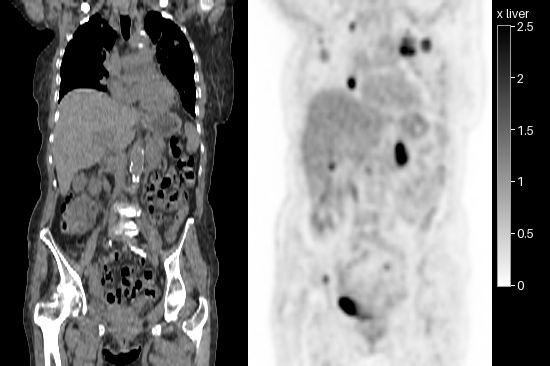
[18F]FDG PET/CT, coronal view; CT on the left, PET in inverted gray scale on the right.
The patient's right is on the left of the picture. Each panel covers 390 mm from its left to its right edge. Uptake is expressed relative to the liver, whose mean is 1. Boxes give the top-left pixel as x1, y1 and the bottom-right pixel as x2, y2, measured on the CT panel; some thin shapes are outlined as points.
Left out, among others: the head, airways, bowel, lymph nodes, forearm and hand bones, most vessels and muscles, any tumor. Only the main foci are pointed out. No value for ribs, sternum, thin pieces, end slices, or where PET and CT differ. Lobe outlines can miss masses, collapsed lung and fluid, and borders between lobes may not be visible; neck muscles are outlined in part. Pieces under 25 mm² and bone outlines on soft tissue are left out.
The plane lies in the middle of the trunk.
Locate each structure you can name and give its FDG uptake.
Bladder x1=91 y1=297 x2=105 y2=312: peak above the display maximum of 2.5 x liver. Right kidney: x1=88 y1=175 x2=102 y2=196. Liver x1=53 y1=91 x2=148 y2=196: here 1.0 times the whole liver's mean. Lower lobe of the right lung: x1=59 y1=91 x2=66 y2=99. Middle lobe of the right lung x1=60 y1=66 x2=107 y2=90: about 0.3 x liver. Upper lobe of the left lung, x1=144 y1=13 x2=195 y2=115, about 0.5 x liver. Upper lobe of the right lung x1=61 y1=16 x2=116 y2=68: about 0.4 x liver. Pancreas at x1=150 y1=135 x2=164 y2=152. Spleen, x1=185 y1=122 x2=198 y2=152, about 0.7 x liver. Stomach with its contents x1=143 y1=113 x2=181 y2=137: about 1.0 x liver. Left lobe of the thyroid at x1=130 y1=9 x2=132 y2=18. The right lobe of the thyroid is at x1=114 y1=6 x2=116 y2=12. The heart muscle is at outline 157,78 168,81 170,87 173,88 173,102 169,108 164,109 164,112 152,112 151,108 143,108 139,102 141,100 146,106 165,105 169,94 162,83 155,83. Left atrium: x1=123 y1=72 x2=151 y2=96. The right atrium is at x1=108 y1=78 x2=132 y2=102, about 0.9 x liver. Left ventricle, x1=141 y1=84 x2=168 y2=105, about 0.9 x liver. The aorta is at x1=130 y1=138 x2=143 y2=190 and x1=130 y1=34 x2=146 y2=46, about 0.8 x liver. Left iliac artery at x1=133 y1=247 x2=137 y2=249. Right iliac artery at x1=104 y1=241 x2=110 y2=249 and x1=92 y1=263 x2=97 y2=268. Left iliac vein: outline 113,235 126,235 127,238 135,238 137,244 143,244 144,247 148,247 148,252 153,253 153,256 157,257 157,265 152,265 148,253 144,252 143,249 131,246 126,240 114,240. The right iliac vein is at x1=84 y1=266 x2=91 y2=274 and x1=108 y1=228 x2=112 y2=237. IVC: x1=114 y1=144 x2=126 y2=193. Portal or splenic vein at x1=103 y1=135 x2=112 y2=146. Pulmonary artery x1=121 y1=50 x2=151 y2=68: about 0.8 x liver. The left gluteus medius is at x1=185 y1=228 x2=206 y2=293, about 0.3 x liver. Right gluteus medius x1=30 y1=241 x2=47 y2=302: about 0.4 x liver. Left gluteus minimus at x1=180 y1=257 x2=190 y2=287. Right gluteus minimus: outline 50,250 58,266 58,277 52,293 49,293 46,299 42,299 42,294 45,293 51,281. Left iliopsoas muscle outline 144,216 156,228 162,250 168,250 169,247 173,247 178,238 180,238 172,256 168,256 167,259 161,259 160,256 155,256 155,253 152,252 141,227: about 0.3 x liver. The right iliopsoas muscle is at outline 94,231 96,231 96,243 91,259 88,265 84,266 81,274 75,274 71,266 68,265 67,260 62,256 61,250 62,253 66,253 67,257 77,263 81,259 84,247 94,234, about 0.4 x liver. Left iliac bone, acetabulum and ischium, outline 188,219 193,219 193,221 190,227 187,228 187,234 181,244 178,257 179,274 184,285 184,302 176,313 176,318 166,321 164,303 168,278 165,263 180,246, about 0.5 x liver. Left ischiopubic ramus at x1=150 y1=325 x2=160 y2=334. Right iliac bone and acetabulum, outline 42,228 48,228 50,237 61,256 80,278 85,297 85,312 82,312 82,303 73,293 59,293 57,290 61,281 59,266 51,247 40,237, about 0.5 x liver. Right ischiopubic ramus: x1=99 y1=325 x2=104 y2=334. Left clavicle: x1=160 y1=0 x2=167 y2=5. Right clavicle: x1=81 y1=3 x2=88 y2=12. Left femur, x1=182 y1=297 x2=207 y2=349, about 0.4 x liver. The right femur is at x1=34 y1=291 x2=80 y2=365, about 0.3 x liver. Left humerus: x1=201 y1=0 x2=211 y2=12. The vertebra is at x1=121 y1=210 x2=126 y2=215 and x1=119 y1=222 x2=129 y2=227. The right ribs are at x1=81 y1=19 x2=88 y2=24 and x1=67 y1=34 x2=71 y2=40 and x1=60 y1=50 x2=63 y2=55 and x1=56 y1=59 x2=60 y2=68 and x1=56 y1=75 x2=59 y2=83 and x1=55 y1=91 x2=58 y2=99 and x1=55 y1=113 x2=58 y2=121 and x1=50 y1=135 x2=52 y2=143 and x1=49 y1=156 x2=51 y2=162. Left ribs at x1=162 y1=13 x2=170 y2=18 and x1=181 y1=28 x2=185 y2=33 and x1=190 y1=44 x2=193 y2=49 and x1=193 y1=56 x2=197 y2=62 and x1=194 y1=72 x2=198 y2=80 and x1=196 y1=88 x2=200 y2=96 and x1=195 y1=106 x2=198 y2=115 and x1=197 y1=125 x2=200 y2=134 and x1=201 y1=144 x2=203 y2=152 and x1=199 y1=166 x2=201 y2=174.
Focal uptake in the chest, right of the midline, next to the middle lobe of the right lung and the right atrium, at x1=99 y1=78 x2=107 y2=87: peak above the display maximum of 2.5 x liver. A focus of increased uptake lies in the left lung field, in or next to the upper lobe of the left lung, at x1=151 y1=38 x2=167 y2=55; peak above the display maximum of 2.5 x liver. A focus of increased uptake lies in the left lung field, in or next to the upper lobe of the left lung, at x1=174 y1=41 x2=181 y2=49; up to 2.1 x liver.
Further areas of uptake in the abdomen or pelvis: x1=148 y1=144 x2=158 y2=165; peak above the display maximum of 2.5 x liver.